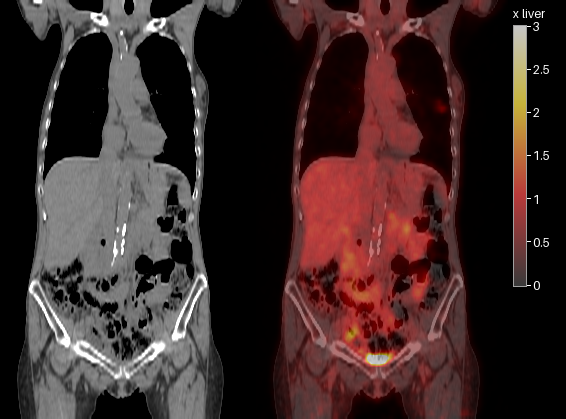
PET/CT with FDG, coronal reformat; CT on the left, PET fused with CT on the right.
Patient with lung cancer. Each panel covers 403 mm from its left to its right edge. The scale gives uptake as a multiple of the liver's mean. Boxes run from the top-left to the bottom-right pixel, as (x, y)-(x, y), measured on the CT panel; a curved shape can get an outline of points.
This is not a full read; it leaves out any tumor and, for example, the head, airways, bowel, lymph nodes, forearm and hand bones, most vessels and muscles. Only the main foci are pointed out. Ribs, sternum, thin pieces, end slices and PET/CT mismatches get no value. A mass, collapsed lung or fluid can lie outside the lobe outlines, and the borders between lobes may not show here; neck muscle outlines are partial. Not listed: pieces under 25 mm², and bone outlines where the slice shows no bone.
The plane lies in the middle of the trunk.
Bladder at (114, 360)-(120, 362) and (126, 360)-(130, 362). Liver (45, 156)-(106, 268) and (111, 163)-(120, 183) and (136, 159)-(146, 162): mean uptake on this slice 1.0 times the whole liver's mean. The lower lobe of the left lung is at (155, 128)-(195, 190), about 0.2 x liver. Lower lobe of the right lung (44, 134)-(101, 177): about 0.1 x liver. Middle lobe of the right lung (48, 103)-(107, 137): about 0.2 x liver. Upper lobe of the left lung (138, 34)-(194, 130): about 0.1 x liver. The upper lobe of the right lung is at (54, 34)-(111, 105), about 0.2 x liver. Spleen: (177, 178)-(190, 208). The stomach with its contents is at (133, 163)-(167, 221), about 0.8 x liver. Left lobe of the thyroid at (128, 9)-(136, 27). The right lobe of the thyroid is at (116, 3)-(128, 27). The heart muscle is at outline (144, 122) (156, 122) (157, 125) (164, 128) (166, 134) (165, 146) (162, 152) (157, 152) (156, 155) (144, 155) (143, 152) (138, 152) (137, 149) (131, 146) (129, 138) (132, 138) (134, 143) (141, 147) (142, 150) (156, 150) (160, 146) (162, 134) (157, 127) (151, 127) (150, 124) (144, 124). Left atrium at (129, 128)-(132, 133). Right atrium (102, 109)-(124, 146): about 0.7 x liver. Left ventricle, (131, 122)-(161, 149), about 0.7 x liver. The aorta is at (115, 56)-(140, 118) and (114, 175)-(131, 255), about 0.7 x liver. The left external iliac artery is at (155, 322)-(162, 330). Right external iliac artery: (79, 319)-(83, 327). The right common iliac artery is at (111, 263)-(116, 271). Left external iliac or femoral vein at (155, 328)-(159, 340). Right external iliac or femoral vein: (81, 325)-(83, 337). IVC (100, 141)-(117, 234): about 0.8 x liver. The pulmonary artery is at (130, 78)-(148, 102), about 0.7 x liver. The left gluteus medius is at (199, 294)-(207, 340), about 0.2 x liver. Right gluteus medius (29, 300)-(38, 349): about 0.2 x liver. Left gluteus minimus: (190, 303)-(200, 343). The right gluteus minimus is at (38, 306)-(49, 349), about 0.3 x liver. Left iliopsoas muscle outline (181, 303) (180, 312) (170, 331) (170, 340) (173, 344) (176, 344) (178, 350) (184, 350) (187, 353) (187, 362) (182, 368) (177, 368) (171, 359) (168, 344) (157, 330) (155, 319) (157, 316) (163, 319) (168, 313) (173, 313): about 0.3 x liver. Right iliopsoas muscle, outline (51, 303) (57, 306) (62, 316) (67, 316) (68, 319) (72, 319) (78, 325) (80, 337) (74, 340) (73, 343) (64, 325) (61, 324) (53, 312) and (52, 360)-(68, 374), about 0.3 x liver. The left iliac bone is at outline (198, 275) (204, 275) (206, 287) (200, 291) (193, 303) (185, 325) (184, 337) (175, 337) (174, 340) (172, 335) (174, 334) (177, 319) (190, 296), about 0.3 x liver. The left pubis is at outline (159, 341) (164, 344) (163, 349) (160, 349) (153, 356) (153, 359) (149, 359) (148, 362) (140, 365) (129, 377) (124, 377) (124, 366) (127, 366) (128, 363) (133, 363) (137, 356) (144, 353) (150, 344) (158, 344), about 0.5 x liver. The right iliac bone and acetabulum are at outline (34, 278) (39, 281) (39, 287) (49, 303) (50, 309) (63, 325) (69, 338) (69, 346) (58, 343) (55, 331) (49, 324) (42, 306) (30, 293) (29, 288), about 0.4 x liver. Right pelvic bone outline (76, 341) (84, 341) (85, 344) (90, 344) (97, 353) (102, 353) (111, 363) (120, 366) (121, 377) (114, 377) (99, 362) (91, 362) (90, 359) (86, 359) (85, 355) (76, 355) (74, 349): about 0.6 x liver. Left clavicle at (145, 19)-(164, 30). The right clavicle is at (91, 13)-(107, 24). Right humerus at (34, 0)-(41, 2). The right ribs are at (86, 28)-(95, 37) and (61, 63)-(64, 68) and (54, 81)-(58, 90) and (49, 103)-(52, 108) and (46, 119)-(50, 130) and (42, 138)-(46, 149) and (40, 166)-(43, 174) and (38, 188)-(42, 193). Left ribs: (160, 34)-(168, 37) and (180, 47)-(183, 52) and (188, 63)-(190, 71) and (191, 88)-(195, 96) and (195, 109)-(198, 118) and (193, 128)-(197, 137) and (195, 147)-(199, 155) and (196, 169)-(199, 177) and (193, 188)-(197, 199).
On PET there is increased uptake at (110, 353)-(134, 365), in or next to the bladder (peak above the display maximum of 3 x liver).